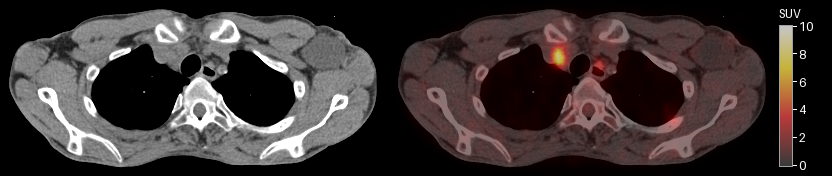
[18F]FDG PET/CT, axial view; CT on the left, PET fused with CT on the right.
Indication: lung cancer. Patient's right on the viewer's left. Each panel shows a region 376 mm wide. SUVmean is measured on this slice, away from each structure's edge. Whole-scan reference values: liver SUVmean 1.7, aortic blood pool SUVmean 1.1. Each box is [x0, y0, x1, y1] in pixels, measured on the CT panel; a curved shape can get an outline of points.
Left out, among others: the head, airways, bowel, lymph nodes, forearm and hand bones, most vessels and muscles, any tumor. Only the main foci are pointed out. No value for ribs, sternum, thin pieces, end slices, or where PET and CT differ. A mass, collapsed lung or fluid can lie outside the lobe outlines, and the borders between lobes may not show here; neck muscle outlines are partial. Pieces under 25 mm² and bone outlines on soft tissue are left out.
Thoracic level.
| Structure | Location | Uptake |
|---|---|---|
| left upper lobe | [212, 52, 293, 125] | SUVmean about 0.5, well below the liver |
| right upper lobe | [92, 46, 188, 128] | SUVmean about 0.4, well below the liver |
| left deep back muscles | [206, 126, 234, 148] | SUVmean about 0.6 |
| right deep back muscles | [163, 127, 196, 147] | SUVmean about 0.5 |
| left clavicle | [210, 20, 239, 42] | SUVmean about 0.8 |
| right clavicle | [154, 21, 177, 42] | - |
| left scapula | outline 336,94 347,97 346,105 334,110 322,125 304,137 300,155 293,156 286,149 279,149 261,157 272,143 318,124 327,114 | SUVmean about 0.8 |
| right scapula | outline 42,87 55,91 59,108 70,123 83,132 109,141 119,158 102,142 89,137 83,139 80,153 69,150 68,131 51,106 40,98 38,91 | SUVmean about 0.8 |
| sternum | [171, 18, 183, 29] | - |
| vertebrae (parts of two levels) | [186, 79, 215, 96] and [169, 97, 231, 130] | SUVmean about 1.2 |
| right ribs | [109, 49, 130, 59] and [86, 66, 99, 80] and [173, 95, 182, 111] and [85, 97, 96, 116] | - |
| left ribs | [254, 52, 287, 73] and [294, 81, 304, 97] and outline 218,95 235,117 252,126 268,127 285,118 293,119 279,131 268,133 252,130 248,126 234,124 219,109 | - |
There is a focus of increased uptake in the chest, right of the midline, next to the right upper lobe and the right clavicle (peak SUV 8.6 in this picture), at [162, 43, 178, 68]. A focus of increased uptake lies in the chest, near the midline, at [207, 61, 214, 69]; peak SUV 3.6 in this picture.